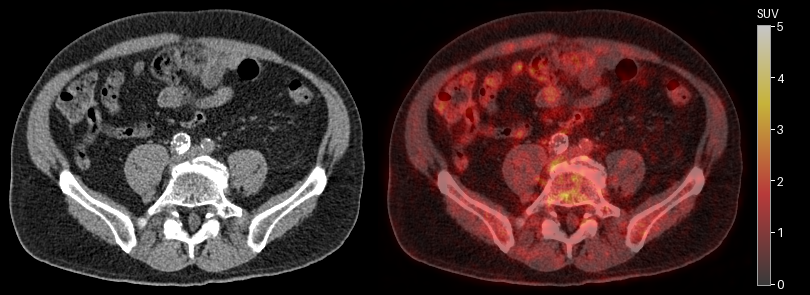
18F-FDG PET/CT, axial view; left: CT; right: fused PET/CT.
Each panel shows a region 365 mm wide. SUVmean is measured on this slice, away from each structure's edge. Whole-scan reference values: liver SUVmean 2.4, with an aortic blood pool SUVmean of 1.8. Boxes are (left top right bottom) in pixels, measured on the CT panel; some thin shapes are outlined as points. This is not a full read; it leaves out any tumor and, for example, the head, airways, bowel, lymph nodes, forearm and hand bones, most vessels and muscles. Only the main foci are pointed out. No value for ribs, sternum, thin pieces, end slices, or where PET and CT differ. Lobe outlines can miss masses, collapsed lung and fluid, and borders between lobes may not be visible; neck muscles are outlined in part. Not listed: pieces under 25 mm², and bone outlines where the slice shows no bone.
Lower abdomen, at the iliac crests.
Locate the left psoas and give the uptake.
At (229 151 263 191); SUVmean 0.9.
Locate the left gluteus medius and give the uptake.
At (271 198 317 237); SUVmean 1.0.
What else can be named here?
Right psoas: (126 144 167 194); SUVmean 1.1
Right gluteus medius: outline 66,197 99,217 110,229 111,242 95,236 72,217 64,206; SUVmean 1.0
Right iliac artery: (171 132 190 153); SUVmean 1.2, below the liver
Right ilium: outline 63,169 68,169 86,194 127,215 136,240 128,253 121,248 111,227 99,214 61,190; SUVmean 1.4
Right common iliac vein: (169 155 180 166)
Right iliacus: (100 195 113 203)
Vertebra: (149 157 240 217) and outline 204,224 213,227 214,236 195,242 191,251 193,256 189,251 187,240 169,237 172,227 179,226 183,236 191,240 197,236; SUVmean 1.9
Right deep back muscles: (140 231 187 268); SUVmean 1.0
Left common iliac artery: (201 138 216 153)
Sacrum: (138 218 147 226)
Left common iliac vein: (186 146 205 157)
Left deep back muscles: (200 235 247 268); SUVmean 0.9
Left ilium: outline 317,164 325,174 322,191 312,194 281,216 268,232 263,247 252,251 248,245 252,220 290,198 306,182; SUVmean 1.4
Left iliopsoas: (263 200 271 206)